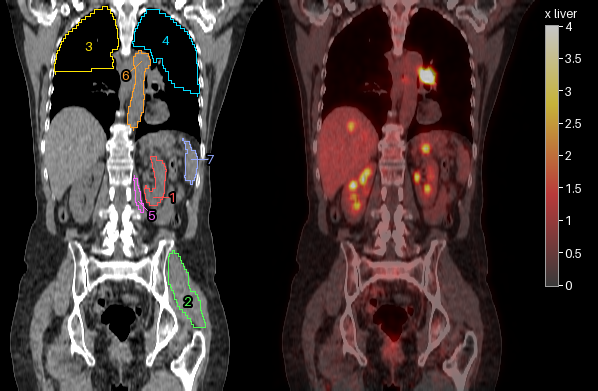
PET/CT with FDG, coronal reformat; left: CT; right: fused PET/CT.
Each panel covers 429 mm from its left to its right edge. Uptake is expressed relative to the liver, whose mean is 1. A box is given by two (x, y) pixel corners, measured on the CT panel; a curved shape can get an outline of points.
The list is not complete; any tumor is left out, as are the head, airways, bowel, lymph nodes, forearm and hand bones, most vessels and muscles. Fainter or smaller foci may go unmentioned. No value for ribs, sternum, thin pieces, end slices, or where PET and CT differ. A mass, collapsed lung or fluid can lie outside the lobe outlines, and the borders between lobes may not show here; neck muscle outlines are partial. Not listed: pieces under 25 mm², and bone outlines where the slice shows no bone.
The plane lies in the middle of the trunk.
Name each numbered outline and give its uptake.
1: left kidney, mean uptake 1.2 times the liver's
2: left gluteus medius, mean uptake 0.3 times the liver's
3: right upper lobe, mean uptake 0.2 times the liver's
4: left upper lobe, mean uptake 0.1 times the liver's
5: left psoas
6: aorta, mean uptake 0.7 times the liver's
7: spleen, mean uptake 0.6 times the liver's
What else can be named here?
Left adrenal gland: (138, 150)-(143, 155)
Right adrenal gland: (101, 150)-(104, 155)
Right kidney: (70, 163)-(103, 221); mean uptake 1.5 times the liver's
Liver: (45, 106)-(105, 199); mean uptake on this slice 1.0 times the whole liver's mean away from the focus
Left lower lobe: (155, 81)-(200, 140) and (136, 119)-(148, 140); mean uptake 0.2 times the liver's
Right lower lobe: (50, 69)-(117, 124) and (109, 81)-(115, 87); mean uptake 0.2 times the liver's
Pancreas: (165, 153)-(170, 155)
Stomach: (141, 131)-(175, 149); mean uptake 0.7 times the liver's outside the focus; in or next to it: peak uptake 3.8 times the liver's mean
Myocardium: (152, 103)-(167, 121)
Pulmonary artery: (152, 72)-(159, 80)
Left gluteus maximus: outline (196, 291) (198, 294) (200, 294) (201, 299) (203, 300) (205, 312) (208, 319) (207, 324) (201, 309) (201, 300) (199, 299)
Right gluteus maximus: (31, 282)-(52, 390); mean uptake 0.2 times the liver's
Right gluteus medius: (55, 250)-(72, 309); mean uptake 0.3 times the liver's
Left gluteus minimus: (174, 307)-(188, 324)
Right psoas: (96, 178)-(106, 209)
Left ilium, acetabulum and ischium: (146, 241)-(176, 365); mean uptake 0.4 times the liver's
Right hip bone: (67, 241)-(94, 365); mean uptake 0.5 times the liver's
Sacrum: (85, 256)-(152, 290); mean uptake 0.6 times the liver's
Left clavicle: (175, 0)-(186, 8)
Right clavicle: (73, 0)-(82, 12)
Left femur: (171, 332)-(205, 390); mean uptake 0.2 times the liver's
Left humerus: (202, 0)-(223, 18); mean uptake 0.1 times the liver's
Right humerus: (30, 0)-(55, 18); mean uptake 0.1 times the liver's
Left scapula: (184, 3)-(214, 30); mean uptake 0.3 times the liver's
Right scapula: outline (54, 9) (58, 9) (54, 21) (51, 22) (49, 27) (44, 27) (44, 25) (41, 24) (38, 19) (51, 19) and (61, 3)-(69, 15)
Vertebrae (parts of 12 levels): (107, 0)-(123, 5) and (131, 0)-(147, 5) and (118, 6)-(136, 24) and (120, 25)-(133, 40) and (121, 38)-(130, 52) and (114, 125)-(124, 130) and (110, 131)-(130, 146) and (107, 147)-(132, 162) and (108, 166)-(132, 184) and (110, 188)-(114, 199) and (126, 188)-(130, 199) and (100, 203)-(117, 230) and (122, 206)-(139, 230) and (101, 222)-(118, 243) and (120, 222)-(137, 243) and (92, 238)-(112, 252) and (124, 238)-(146, 255); mean uptake 0.7 times the liver's
Right ribs: (111, 6)-(115, 12) and (71, 19)-(79, 27) and (56, 38)-(61, 46) and (51, 53)-(54, 65) and (50, 69)-(53, 77) and (48, 84)-(52, 96) and (46, 103)-(50, 112) and (45, 119)-(48, 130) and (41, 141)-(44, 152) and (44, 169)-(47, 177)
Left ribs: (139, 6)-(144, 12) and (171, 16)-(180, 24) and (189, 31)-(194, 40) and (196, 44)-(200, 52) and (198, 59)-(201, 68) and (198, 78)-(203, 87) and (198, 97)-(202, 105) and (198, 116)-(201, 127) and (201, 144)-(204, 159) and (196, 175)-(199, 187)
Increased uptake in or close to the left kidney lies at (142, 172)-(147, 180) and (152, 185)-(158, 193); highest among them: peak uptake 3.4 times the liver's mean. Increased uptake in or close to the right kidney lies at (77, 181)-(85, 190), (80, 194)-(88, 209) and (87, 169)-(98, 184); brightest of these: peak above 4 times the liver's mean, the top of the scale.
A focus of increased uptake lies in the chest, left of the midline, next to the aorta and the left upper lobe, at (146, 66)-(164, 83); peak above 4 times the liver's mean, the top of the scale. Focal uptake over the stomach, at (149, 144)-(157, 152): peak uptake 3.8 times the liver's mean. There is a focus of increased uptake in the liver (peak uptake 2.7 times the liver's mean), at (76, 122)-(81, 130).